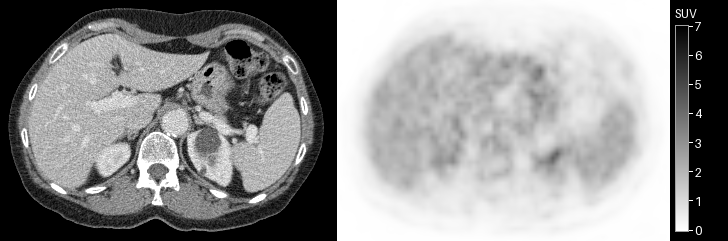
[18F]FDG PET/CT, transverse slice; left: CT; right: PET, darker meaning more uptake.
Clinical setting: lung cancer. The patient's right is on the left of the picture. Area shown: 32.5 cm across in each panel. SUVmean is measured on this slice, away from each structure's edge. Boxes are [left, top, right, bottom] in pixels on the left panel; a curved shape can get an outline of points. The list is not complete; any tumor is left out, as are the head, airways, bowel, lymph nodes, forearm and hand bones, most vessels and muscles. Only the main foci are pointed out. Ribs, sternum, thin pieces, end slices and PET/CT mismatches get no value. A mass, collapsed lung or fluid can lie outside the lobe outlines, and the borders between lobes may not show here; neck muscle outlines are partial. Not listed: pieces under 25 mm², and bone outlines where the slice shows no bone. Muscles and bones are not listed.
Abdomen.
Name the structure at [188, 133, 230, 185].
Left kidney, mean SUV 2.1.
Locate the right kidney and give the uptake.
At [98, 143, 129, 175]; mean SUV 2.5.
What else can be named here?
Liver: [28, 34, 207, 187]; mean SUV 2.0
Aorta: [161, 109, 187, 135]; mean SUV 1.9
Stomach with its contents: [191, 63, 227, 113]; mean SUV 2.2
IVC: [125, 111, 152, 130]; mean SUV 1.8
Right adrenal: [125, 131, 138, 141]
Left adrenal: [194, 116, 206, 124]
Spleen: [230, 93, 300, 192]; mean SUV 2.1
Portal or splenic vein: [91, 91, 132, 112] and [202, 113, 233, 133] and [247, 126, 255, 141]